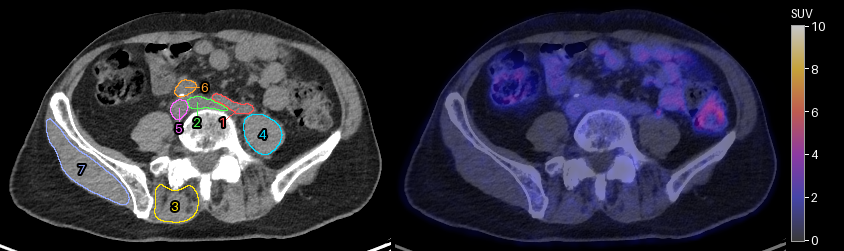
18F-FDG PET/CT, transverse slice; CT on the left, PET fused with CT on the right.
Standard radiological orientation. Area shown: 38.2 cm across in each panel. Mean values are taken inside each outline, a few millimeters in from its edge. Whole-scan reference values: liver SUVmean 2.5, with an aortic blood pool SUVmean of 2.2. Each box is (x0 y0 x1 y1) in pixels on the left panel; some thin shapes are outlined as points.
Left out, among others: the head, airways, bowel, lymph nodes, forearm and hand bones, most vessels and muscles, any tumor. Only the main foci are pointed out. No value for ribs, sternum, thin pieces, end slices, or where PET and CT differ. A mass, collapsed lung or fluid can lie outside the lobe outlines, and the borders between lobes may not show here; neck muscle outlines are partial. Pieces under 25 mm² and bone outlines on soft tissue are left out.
The slice passes through the pelvis.
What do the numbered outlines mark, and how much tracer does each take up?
1: left iliac artery
2: left common iliac vein, mean SUV 2.0, below the liver
3: right paraspinal muscles, mean SUV 0.9
4: left psoas muscle, mean SUV 0.6
5: right common iliac vein, mean SUV 2.1, below the liver
6: right iliac artery, mean SUV 1.6, below the liver
7: right gluteus medius, mean SUV 0.7
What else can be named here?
Left paraspinal muscles: (214 181 267 221); mean SUV 0.8
Left gluteus medius: (296 174 315 187)
Right psoas muscle: (133 113 172 150); mean SUV 0.5
Right iliacus muscle: (103 148 125 159)
Left iliac bone: outline 337,131 340,136 327,157 301,172 276,201 272,193 276,177; mean SUV 1.0
Right iliac bone: outline 60,92 68,101 74,126 91,146 141,171 152,199 145,218 134,212 131,194 120,178 93,154 81,148 58,123 50,103 54,94; mean SUV 1.2
Sacrum: (150 157 178 174)
Vertebra: (178 110 250 165) and (213 159 233 181) and (174 164 196 187) and (201 176 209 198); mean SUV 1.4
Further areas of uptake in the abdomen or pelvis: (311 103 327 119); SUV up to 4.8 here.